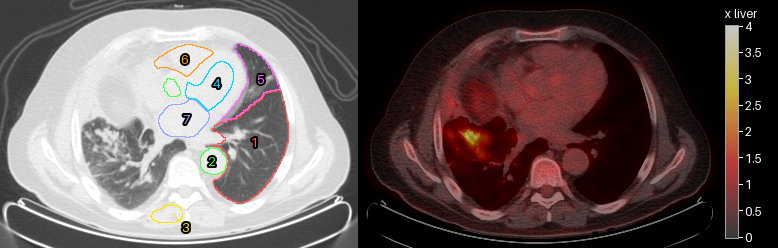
18F-FDG PET/CT, axial view (lung window); CT on the left, PET fused with CT on the right.
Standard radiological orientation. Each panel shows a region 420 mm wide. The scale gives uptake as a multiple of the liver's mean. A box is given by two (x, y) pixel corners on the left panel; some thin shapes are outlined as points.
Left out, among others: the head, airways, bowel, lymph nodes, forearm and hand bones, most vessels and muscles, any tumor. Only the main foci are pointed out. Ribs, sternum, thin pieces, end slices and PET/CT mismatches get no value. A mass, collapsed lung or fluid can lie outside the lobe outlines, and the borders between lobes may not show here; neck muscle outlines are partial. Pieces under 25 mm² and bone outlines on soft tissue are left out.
Chest.
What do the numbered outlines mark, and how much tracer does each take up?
1: lower lobe of the left lung, about 0.2 x liver
2: aorta, about 0.7 x liver
3: right paraspinal muscles, about 0.4 x liver
4: left ventricle, about 0.8 x liver
5: upper lobe of the left lung, about 0.2 x liver
6: right ventricle, about 0.6 x liver
7: left atrium, about 0.8 x liver
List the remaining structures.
Lower lobe of the right lung: (81, 116)-(185, 209); about 0.6 x liver outside the focus
Heart muscle: outline (216, 53) (235, 57) (243, 69) (244, 80) (232, 104) (222, 113) (212, 115) (209, 111) (224, 99) (232, 87) (234, 71) (231, 65) (224, 60) (216, 61) (197, 84) (187, 78); about 0.8 x liver
Right atrium: (136, 65)-(162, 110); about 0.8 x liver
Left paraspinal muscles: (190, 203)-(222, 222); about 0.3 x liver
Left scapula: outline (320, 148) (322, 149) (322, 153) (319, 160) (295, 181) (288, 183) (304, 169) (313, 158) (316, 151)
Right scapula: outline (42, 140) (49, 145) (61, 168) (75, 177) (79, 182) (71, 180) (53, 160) (46, 156) (43, 150)
Sternum: (155, 30)-(197, 41)
Vertebrae (parts of two levels): (168, 158)-(199, 187) and (169, 195)-(200, 207) and (185, 213)-(188, 220); about 1.1 x liver
Right ribs: (72, 117)-(80, 160) and (84, 179)-(99, 201) and (112, 210)-(140, 219)
Left ribs: outline (279, 79) (281, 79) (290, 98) (293, 124) (288, 119) and (276, 156)-(291, 181) and (200, 183)-(210, 196) and (231, 200)-(262, 213)
There is a focus of increased uptake in the right lung field, in or next to the lower lobe of the right lung (up to 3.4 x liver), at (98, 127)-(126, 158). A focus of increased uptake lies at the edge of the lower lobe of the right lung, at (85, 130)-(92, 138); up to 1.7 x liver.